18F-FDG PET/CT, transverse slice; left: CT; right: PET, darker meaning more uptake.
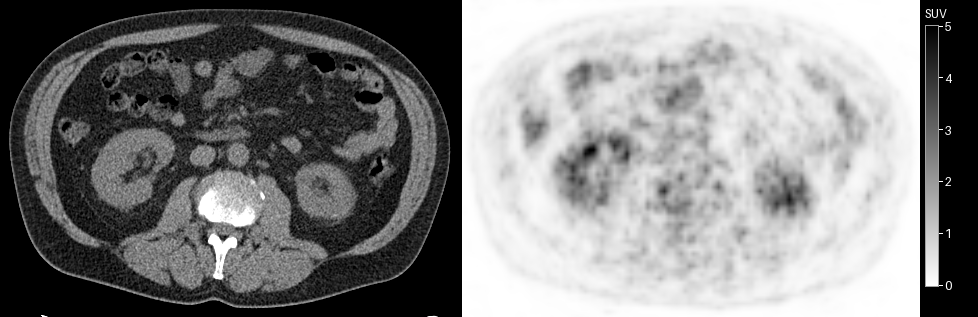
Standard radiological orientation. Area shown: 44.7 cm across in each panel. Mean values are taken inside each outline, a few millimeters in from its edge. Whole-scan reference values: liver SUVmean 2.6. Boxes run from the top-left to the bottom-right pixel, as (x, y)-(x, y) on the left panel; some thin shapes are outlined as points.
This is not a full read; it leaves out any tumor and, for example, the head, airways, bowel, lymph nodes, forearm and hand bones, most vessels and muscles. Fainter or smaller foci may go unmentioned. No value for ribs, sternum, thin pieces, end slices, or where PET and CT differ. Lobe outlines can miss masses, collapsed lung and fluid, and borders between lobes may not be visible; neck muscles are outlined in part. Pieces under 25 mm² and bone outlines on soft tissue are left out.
Abdomen.
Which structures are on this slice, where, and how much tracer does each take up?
Anatomy and uptake:
Left kidney: (295, 163)-(355, 218); SUVmean 2.5, similar to the liver
Right kidney: (91, 128)-(174, 206); SUVmean 2.6, similar to the liver
Aorta: (227, 142)-(247, 166); SUVmean 1.2, below the liver
Inferior vena cava: (190, 145)-(215, 166); SUVmean 1.6, below the liver
Left deep back muscles: (228, 244)-(309, 289); SUVmean 0.8
Right deep back muscles: (128, 239)-(212, 284); SUVmean 0.8
Left psoas: (258, 177)-(287, 235); SUVmean 0.9
Right psoas: (162, 180)-(192, 229); SUVmean 0.9
Vertebra: (199, 193)-(254, 226) and outline (212, 234) (218, 237) (221, 244) (232, 237) (237, 242) (224, 254) (221, 278) (213, 276) (218, 260) (215, 247) (208, 243); SUVmean 1.9
On PET there is increased uptake at (325, 194)-(329, 203), in or next to the left kidney (peak SUV 4.6 in this picture). On PET there is increased uptake at (122, 146)-(133, 156), in or next to the right kidney (peak above SUV 5, the top of the scale).